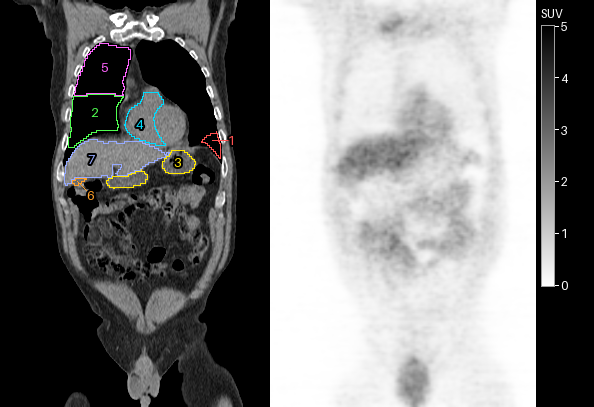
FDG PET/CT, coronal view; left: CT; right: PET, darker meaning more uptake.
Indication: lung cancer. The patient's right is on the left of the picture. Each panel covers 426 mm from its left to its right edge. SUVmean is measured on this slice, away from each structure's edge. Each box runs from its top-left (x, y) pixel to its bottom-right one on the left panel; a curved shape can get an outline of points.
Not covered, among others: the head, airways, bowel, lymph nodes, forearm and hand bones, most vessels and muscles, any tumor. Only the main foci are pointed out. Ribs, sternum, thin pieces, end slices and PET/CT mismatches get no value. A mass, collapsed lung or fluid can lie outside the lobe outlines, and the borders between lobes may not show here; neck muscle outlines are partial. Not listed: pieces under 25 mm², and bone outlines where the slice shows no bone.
The plane lies in the front part of the trunk.
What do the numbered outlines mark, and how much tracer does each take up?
1: left lower lobe
2: right middle lobe, SUVmean 0.3, well below the liver
3: stomach, SUVmean 0.9, below the liver
4: right ventricle, SUVmean 1.6, below the liver
5: right upper lobe, SUVmean 0.3, well below the liver
6: gallbladder
7: liver, SUVmean 2.2
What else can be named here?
Right lower lobe: (64, 148) to (72, 162)
Left upper lobe: (136, 41) to (216, 143); SUVmean 0.3, well below the liver
Myocardium: outline (164, 103) (177, 105) (186, 114) (187, 127) (185, 134) (177, 143) (164, 142) (155, 125) (155, 114); SUVmean 1.3, below the liver
Left ventricle: (162, 109) to (182, 140); SUVmean 1.5, below the liver
Pulmonary artery: (143, 86) to (158, 91)
Left clavicle: (146, 15) to (157, 25)
Right clavicle: (110, 13) to (125, 27); SUVmean 1.3
Sternum: (120, 21) to (150, 40)
Right ribs: (94, 36) to (103, 42) and (82, 47) to (88, 57) and (74, 66) to (81, 76) and (68, 84) to (73, 97) and (65, 109) to (70, 121) and (62, 135) to (67, 149) and (58, 161) to (63, 173) and (56, 167) to (62, 179)
Left ribs: (160, 30) to (163, 37) and (176, 38) to (183, 46) and (190, 51) to (196, 59) and (202, 68) to (208, 76) and (207, 86) to (212, 97) and (214, 107) to (220, 119) and (218, 129) to (224, 143) and (221, 156) to (226, 175) and (223, 191) to (224, 198)